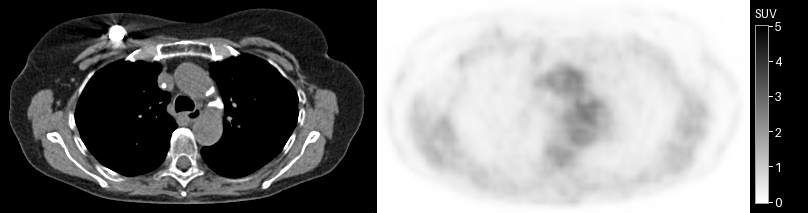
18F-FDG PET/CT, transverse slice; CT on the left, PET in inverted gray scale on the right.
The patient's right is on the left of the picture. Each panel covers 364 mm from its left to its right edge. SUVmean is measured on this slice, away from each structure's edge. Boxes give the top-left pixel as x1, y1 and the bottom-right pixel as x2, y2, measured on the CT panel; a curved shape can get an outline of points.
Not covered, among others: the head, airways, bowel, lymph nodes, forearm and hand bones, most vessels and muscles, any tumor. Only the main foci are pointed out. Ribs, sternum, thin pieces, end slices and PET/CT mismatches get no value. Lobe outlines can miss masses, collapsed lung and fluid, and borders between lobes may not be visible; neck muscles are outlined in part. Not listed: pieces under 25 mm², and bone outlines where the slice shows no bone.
Chest.
Left lower lobe, x1=202 y1=138 x2=273 y2=177, SUVmean 0.5. Right lower lobe at x1=123 y1=155 x2=165 y2=175. The left upper lobe is at x1=211 y1=55 x2=298 y2=155, SUVmean 0.5. The right upper lobe is at x1=75 y1=61 x2=176 y2=174, SUVmean 0.4. The aorta is at x1=177 y1=64 x2=211 y2=98 and x1=192 y1=112 x2=222 y2=145, SUVmean 2.0. Left deep back muscles, x1=189 y1=178 x2=215 y2=192, SUVmean 0.9. Right deep back muscles x1=152 y1=178 x2=178 y2=191: SUVmean 0.8. The left scapula is at x1=263 y1=131 x2=318 y2=187. Right scapula at outline 53,132 59,134 74,160 90,173 103,179 107,185 102,186 95,177 68,157 60,143 50,140 47,135. Sternum at x1=156 y1=41 x2=214 y2=57. Vertebra, x1=154 y1=132 x2=203 y2=185, SUVmean 1.4. Right ribs at x1=125 y1=57 x2=135 y2=60 and x1=79 y1=73 x2=93 y2=94 and x1=69 y1=115 x2=74 y2=128 and x1=75 y1=138 x2=85 y2=154 and x1=97 y1=167 x2=122 y2=180. Left ribs at x1=274 y1=64 x2=285 y2=77 and x1=297 y1=90 x2=305 y2=103 and x1=299 y1=110 x2=304 y2=124 and x1=283 y1=135 x2=295 y2=154.